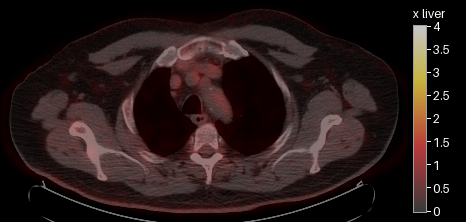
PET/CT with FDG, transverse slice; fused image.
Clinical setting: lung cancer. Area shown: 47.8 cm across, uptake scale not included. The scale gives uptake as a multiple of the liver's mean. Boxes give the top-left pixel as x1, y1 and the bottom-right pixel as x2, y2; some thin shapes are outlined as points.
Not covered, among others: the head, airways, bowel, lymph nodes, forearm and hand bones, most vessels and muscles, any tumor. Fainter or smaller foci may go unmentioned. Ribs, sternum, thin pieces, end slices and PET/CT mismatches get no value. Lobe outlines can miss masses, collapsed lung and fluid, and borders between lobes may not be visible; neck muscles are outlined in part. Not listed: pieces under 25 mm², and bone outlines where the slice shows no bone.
Level of the thoracic inlet.
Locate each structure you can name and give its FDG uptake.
Left lower lobe: x1=225 y1=140 x2=250 y2=154. Left upper lobe, x1=217 y1=58 x2=283 y2=153, mean uptake 0.2 times the liver's. Right upper lobe, x1=135 y1=69 x2=194 y2=154, mean uptake 0.2 times the liver's. Aorta at x1=205 y1=90 x2=227 y2=114. Left deep back muscles x1=213 y1=161 x2=240 y2=180: mean uptake 0.3 times the liver's. The right deep back muscles are at x1=174 y1=162 x2=204 y2=182, mean uptake 0.3 times the liver's. Left scapula outline 329,114 337,114 341,120 326,132 325,143 318,157 319,168 316,171 311,171 313,157 307,151 295,151 279,159 295,147 308,147 317,138 322,119: mean uptake 0.3 times the liver's. Right scapula, outline 76,120 84,122 102,145 118,150 134,160 121,154 104,153 99,158 99,166 105,178 99,178 87,155 85,140 69,132 70,125, mean uptake 0.5 times the liver's. The sternum is at x1=177 y1=37 x2=226 y2=59. Vertebra: x1=194 y1=128 x2=217 y2=149 and outline 194,154 203,159 209,159 216,154 221,155 211,167 210,181 208,183 206,182 208,175 205,168 191,158 191,155. Right ribs: x1=154 y1=54 x2=163 y2=66 and x1=123 y1=95 x2=134 y2=132 and x1=141 y1=151 x2=162 y2=162. The left ribs are at x1=242 y1=50 x2=247 y2=56 and x1=272 y1=68 x2=289 y2=96 and x1=269 y1=128 x2=289 y2=154.